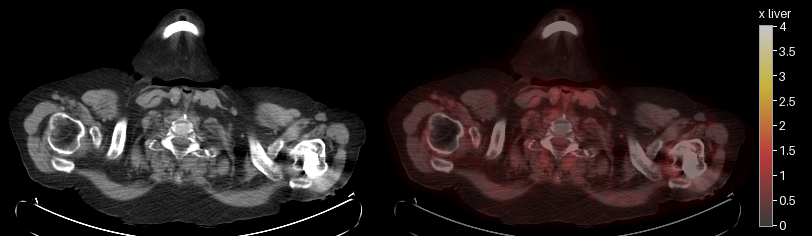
18F-FDG PET/CT, axial view; left: CT; right: fused PET/CT.
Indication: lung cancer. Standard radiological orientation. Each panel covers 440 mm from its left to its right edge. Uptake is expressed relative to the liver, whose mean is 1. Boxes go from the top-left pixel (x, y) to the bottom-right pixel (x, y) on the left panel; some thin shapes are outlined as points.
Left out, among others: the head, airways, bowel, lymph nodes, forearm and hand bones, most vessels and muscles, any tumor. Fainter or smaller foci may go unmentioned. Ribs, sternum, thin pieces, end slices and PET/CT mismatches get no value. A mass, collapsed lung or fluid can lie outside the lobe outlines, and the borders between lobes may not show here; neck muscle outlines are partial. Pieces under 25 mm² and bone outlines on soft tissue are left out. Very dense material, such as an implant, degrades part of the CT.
The slice passes through the thoracic inlet.
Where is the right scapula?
At (53, 155) to (73, 170) and (90, 128) to (99, 148).
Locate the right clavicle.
At (106, 124) to (124, 158).
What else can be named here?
Left deep back muscles: (182, 156) to (205, 177); mean uptake 0.6 times the liver's
Right humerus: (48, 113) to (83, 155); mean uptake 0.2 times the liver's
Vertebrae (parts of three levels): (172, 115) to (191, 128) and outline (171, 127) (181, 133) (191, 129) (203, 139) (196, 138) (195, 142) (192, 142) (188, 138) (172, 137) (170, 142) (180, 155) (191, 148) (191, 151) (176, 157) (162, 144) (161, 138) (157, 135) (166, 134) and (150, 140) to (160, 150) and (191, 144) to (207, 157)
Right deep back muscles: (151, 150) to (172, 174); mean uptake 0.6 times the liver's
Left clavicle: (253, 144) to (281, 176)
Left scapula: (291, 179) to (308, 186) and (273, 142) to (282, 152)
Left humerus: (292, 138) to (326, 174); mean uptake 0.3 times the liver's